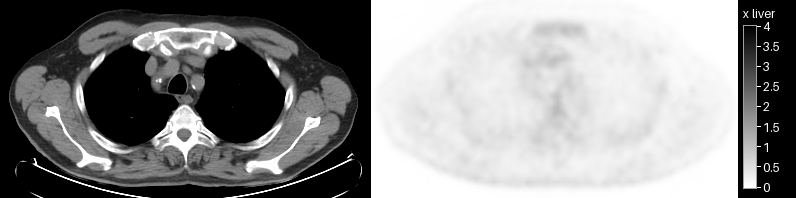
18F-FDG PET/CT, transverse slice; CT on the left, PET in inverted gray scale on the right.
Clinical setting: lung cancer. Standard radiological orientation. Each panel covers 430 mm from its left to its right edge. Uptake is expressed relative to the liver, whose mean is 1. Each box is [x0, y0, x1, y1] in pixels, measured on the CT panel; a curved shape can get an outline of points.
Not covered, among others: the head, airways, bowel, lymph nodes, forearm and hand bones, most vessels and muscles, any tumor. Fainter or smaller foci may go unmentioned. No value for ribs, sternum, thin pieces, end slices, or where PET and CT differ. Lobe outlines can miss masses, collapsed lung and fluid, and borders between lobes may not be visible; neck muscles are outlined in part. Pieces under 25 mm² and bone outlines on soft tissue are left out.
Chest.
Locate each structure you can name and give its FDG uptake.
[{"structure": "left upper lobe", "location": "[196, 48, 283, 142]", "uptake": "mean uptake 0.3 times the liver's"}, {"structure": "right upper lobe", "location": "[84, 49, 177, 144]", "uptake": "mean uptake 0.3 times the liver's"}, {"structure": "left deep back muscles", "location": "[189, 145, 217, 165]", "uptake": "mean uptake 0.3 times the liver's"}, {"structure": "right deep back muscles", "location": "[148, 146, 181, 167]", "uptake": "mean uptake 0.3 times the liver's"}, {"structure": "left clavicle", "location": "[204, 45, 210, 53]"}, {"structure": "right clavicle", "location": "[159, 44, 171, 54]"}, {"structure": "left scapula", "location": "outline 308,117 318,117 319,123 305,131 281,157 278,164 280,172 266,167 254,167 250,170 247,168 250,161 270,159 288,149 301,133"}, {"structure": "right scapula", "location": "outline 53,106 58,109 63,126 71,138 90,154 109,159 111,162 108,167 95,161 78,165 82,157 80,149 65,133 60,122 54,116 46,115 47,107"}, {"structure": "sternum", "location": "[156, 28, 213, 49]"}, {"structure": "vertebrae (parts of two levels)", "location": "[172, 105, 196, 121] and outline 192,121 196,132 206,137 212,146 195,143 187,151 186,159 183,152 172,144 161,149 156,148 158,141 169,135 175,124 189,124"}, {"structure": "right ribs", "location": "[90, 54, 103, 70] and [77, 86, 84, 112] and [153, 122, 170, 143] and outline 91,131 114,144 119,150 129,151 125,153 114,152 105,148 94,138"}, {"structure": "left ribs", "location": "[268, 60, 278, 76] and [285, 89, 292, 108] and [197, 121, 217, 142] and outline 278,125 279,128 275,134 261,146 251,149 233,147 235,144 250,144"}]